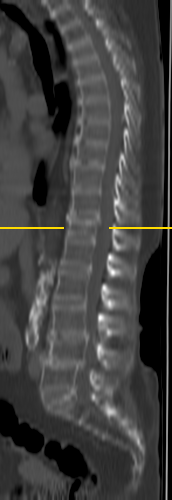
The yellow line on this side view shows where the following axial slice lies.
Level: T12.
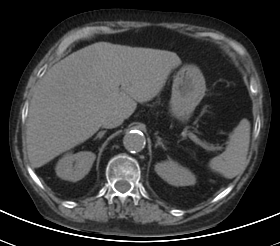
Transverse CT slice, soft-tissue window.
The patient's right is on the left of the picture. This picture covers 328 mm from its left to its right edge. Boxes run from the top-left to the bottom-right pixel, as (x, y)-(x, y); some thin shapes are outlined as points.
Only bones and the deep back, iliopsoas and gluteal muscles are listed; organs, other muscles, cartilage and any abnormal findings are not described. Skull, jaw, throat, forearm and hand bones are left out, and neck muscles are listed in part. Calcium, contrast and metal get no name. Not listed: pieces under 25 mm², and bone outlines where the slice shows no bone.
T12 vertebra: (105, 156)-(140, 203). Left 9th rib: (255, 118)-(259, 135). Left 10th rib: (213, 186)-(232, 201). Left 11th rib at (171, 210)-(183, 215). Left 12th rib at (139, 186)-(148, 197). The right 8th rib is at (38, 66)-(45, 75). Right 9th rib at (23, 102)-(27, 120). Right 10th rib at (28, 167)-(42, 187). Right 11th rib: (63, 202)-(76, 207). Right 12th rib at (100, 185)-(107, 194). The left deep back muscles are at (127, 203)-(167, 222). Right deep back muscles: (68, 200)-(118, 219).